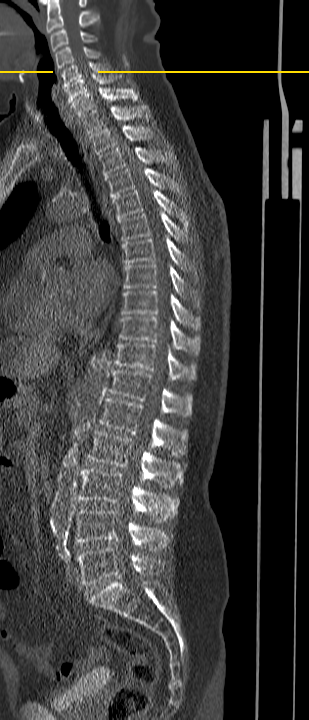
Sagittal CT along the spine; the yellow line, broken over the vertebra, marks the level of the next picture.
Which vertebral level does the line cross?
The line crosses the C5 vertebral body.
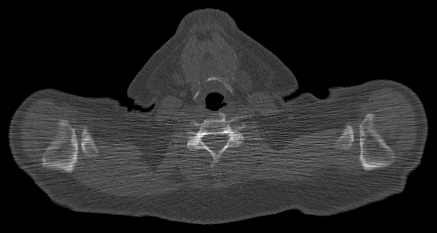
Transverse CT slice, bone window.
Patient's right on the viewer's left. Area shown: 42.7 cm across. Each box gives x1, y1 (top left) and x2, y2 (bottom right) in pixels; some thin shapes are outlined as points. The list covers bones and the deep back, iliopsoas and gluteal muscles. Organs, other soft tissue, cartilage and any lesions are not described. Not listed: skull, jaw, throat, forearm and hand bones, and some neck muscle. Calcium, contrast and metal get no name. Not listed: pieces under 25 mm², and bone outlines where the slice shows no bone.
C5 vertebra: x1=187 y1=117 x2=243 y2=163. The left clavicle is at x1=335 y1=125 x2=353 y2=147. Right clavicle: x1=80 y1=128 x2=98 y2=155. Left scapula: x1=358 y1=113 x2=392 y2=170. The right scapula is at x1=43 y1=120 x2=79 y2=172. Left deep back muscles (part): x1=224 y1=152 x2=249 y2=176. Right deep back muscles (part): x1=182 y1=159 x2=204 y2=178.